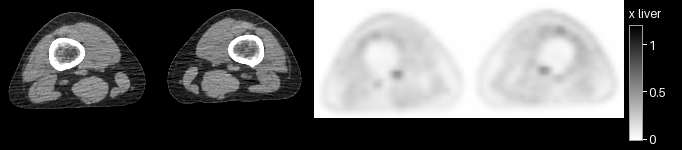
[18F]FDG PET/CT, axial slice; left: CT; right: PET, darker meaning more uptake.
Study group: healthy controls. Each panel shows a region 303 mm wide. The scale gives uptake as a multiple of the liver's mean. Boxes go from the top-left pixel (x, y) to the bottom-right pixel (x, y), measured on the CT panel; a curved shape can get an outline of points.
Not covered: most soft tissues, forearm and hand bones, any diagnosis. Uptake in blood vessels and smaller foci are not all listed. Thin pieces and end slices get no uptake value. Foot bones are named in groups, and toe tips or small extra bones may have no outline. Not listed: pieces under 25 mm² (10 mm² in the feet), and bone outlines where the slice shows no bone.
Thighs.
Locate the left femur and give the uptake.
At (228, 35) to (263, 66); mean uptake 0.1 times the liver's.
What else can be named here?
Right femur: (49, 38) to (84, 70); mean uptake 0.1 times the liver's